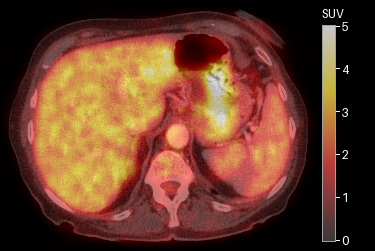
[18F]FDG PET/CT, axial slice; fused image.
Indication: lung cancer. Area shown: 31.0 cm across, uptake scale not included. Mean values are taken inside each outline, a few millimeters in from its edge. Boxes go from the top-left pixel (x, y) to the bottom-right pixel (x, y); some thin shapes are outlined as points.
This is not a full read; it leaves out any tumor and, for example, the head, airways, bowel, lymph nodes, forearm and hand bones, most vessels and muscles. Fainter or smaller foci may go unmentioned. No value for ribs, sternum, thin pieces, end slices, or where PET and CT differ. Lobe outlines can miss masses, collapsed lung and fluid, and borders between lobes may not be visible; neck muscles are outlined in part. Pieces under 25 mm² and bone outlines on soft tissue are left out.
Abdominal level.
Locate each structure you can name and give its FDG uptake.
Right adrenal gland at (130, 137) to (138, 159). Liver (35, 32) to (183, 212): SUVmean about 3.0. Spleen (202, 85) to (289, 196): SUVmean about 2.2. Stomach (173, 32) to (254, 144): SUVmean about 2.6; in or next to it: peak over SUV 5, where the scale ends. The aorta is at (167, 125) to (188, 147), SUVmean about 2.5. The inferior vena cava is at (129, 116) to (154, 133), SUVmean about 2.8. Portal and splenic vein at (118, 77) to (128, 98). The left deep back muscles are at (179, 200) to (234, 229), SUVmean about 0.8. Right deep back muscles (115, 205) to (166, 232): SUVmean about 0.7. Vertebrae (parts of two levels) (145, 151) to (191, 198) and outline (178, 194) (186, 196) (175, 209) (178, 224) (172, 227) (169, 225) (169, 211) (163, 204) (156, 201) (156, 197) (164, 196) (172, 200): SUVmean about 2.2. The right ribs are at (30, 91) to (35, 107) and (28, 122) to (32, 142) and (47, 189) to (72, 212) and (115, 211) to (129, 219). The left ribs are at (256, 48) to (271, 64) and (279, 85) to (286, 99) and (290, 119) to (294, 138) and (267, 177) to (285, 198) and (213, 202) to (229, 210).